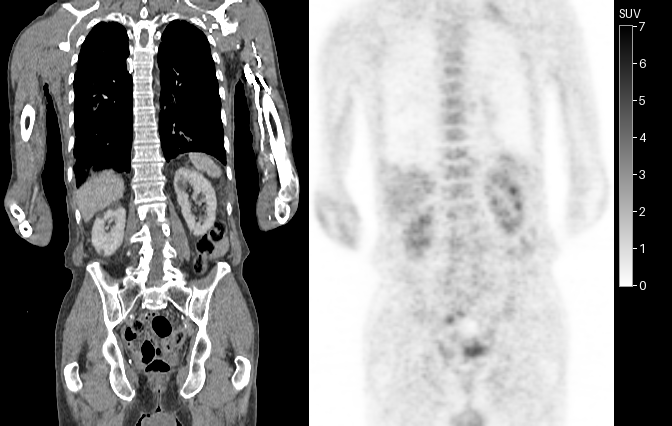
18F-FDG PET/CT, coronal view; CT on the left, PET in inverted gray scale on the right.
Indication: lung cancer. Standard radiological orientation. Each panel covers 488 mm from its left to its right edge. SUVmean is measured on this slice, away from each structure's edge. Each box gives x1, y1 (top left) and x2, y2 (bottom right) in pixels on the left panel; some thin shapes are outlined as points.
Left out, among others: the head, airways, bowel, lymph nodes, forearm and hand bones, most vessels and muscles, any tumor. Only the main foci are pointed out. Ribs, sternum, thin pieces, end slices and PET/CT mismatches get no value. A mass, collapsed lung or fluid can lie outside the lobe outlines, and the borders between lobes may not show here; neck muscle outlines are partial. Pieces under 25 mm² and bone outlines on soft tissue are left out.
The plane lies in the back part of the trunk.
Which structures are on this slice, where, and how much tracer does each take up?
Left kidney x1=173 y1=167 x2=216 y2=235: SUVmean 2.3. Right kidney x1=92 y1=206 x2=125 y2=254: SUVmean 2.3. The liver is at x1=77 y1=171 x2=123 y2=220, SUVmean 1.9. Left lower lobe, x1=157 y1=45 x2=225 y2=162, SUVmean 0.4. Right lower lobe, x1=73 y1=56 x2=131 y2=185, SUVmean 0.5. Left upper lobe x1=160 y1=21 x2=209 y2=55: SUVmean 0.5. The right upper lobe is at x1=77 y1=23 x2=128 y2=68, SUVmean 0.5. The spleen is at x1=188 y1=152 x2=220 y2=175, SUVmean 1.7. Left deep back muscles x1=148 y1=0 x2=167 y2=16: SUVmean 1.0. Right deep back muscles, x1=121 y1=0 x2=140 y2=22, SUVmean 1.1. Left gluteus maximus at x1=225 y1=403 x2=236 y2=423 and x1=240 y1=351 x2=244 y2=352. The right gluteus maximus is at x1=63 y1=323 x2=76 y2=354 and x1=80 y1=403 x2=91 y2=423, SUVmean 0.7. Left gluteus medius, x1=212 y1=274 x2=250 y2=352, SUVmean 0.7. The right gluteus medius is at x1=70 y1=274 x2=99 y2=342, SUVmean 0.7. The left psoas is at outline 169,199 186,236 187,249 189,250 186,258 180,254 176,236 173,234 173,223 169,213, SUVmean 1.1. Left iliacus at x1=194 y1=274 x2=211 y2=286. The right psoas is at x1=126 y1=199 x2=134 y2=234, SUVmean 0.8. Left hip bone outline 218,263 226,263 229,269 222,276 222,279 218,280 214,285 208,298 205,327 203,329 209,342 209,352 203,360 203,372 205,373 203,384 191,397 183,397 180,390 190,372 190,357 192,356 192,349 199,331 197,323 188,314 190,298 192,297 193,287 205,289 213,282 217,273: SUVmean 1.2. The right ilium and ischium are at outline 90,263 98,263 98,269 108,285 116,283 116,299 122,318 111,328 111,333 116,340 116,346 122,358 123,374 128,381 128,386 133,390 130,401 119,397 110,384 110,364 103,354 103,343 109,335 109,330 104,320 101,295 86,267, SUVmean 1.2. Sacrum x1=118 y1=276 x2=191 y2=316: SUVmean 1.3. The left femur is at x1=232 y1=355 x2=249 y2=389, SUVmean 0.4. Right femur, x1=63 y1=362 x2=81 y2=391, SUVmean 0.4. Left humerus, outline 263,84 266,84 269,90 269,97 277,114 283,135 284,151 297,180 297,192 294,198 291,198 288,202 278,198 281,182 276,161 271,151 270,137 262,108, SUVmean 0.5. The right humerus is at x1=20 y1=105 x2=34 y2=142, SUVmean 0.9. The left scapula is at outline 225,0 241,0 230,3 223,11 228,23 236,23 233,33 228,35 223,35 219,25 212,27 215,22 214,17 209,12 202,10 214,11 and x1=187 y1=2 x2=191 y2=5, SUVmean 0.9. Right scapula, outline 96,2 98,4 97,8 82,16 70,30 68,38 69,50 67,52 60,50 60,43 66,40 71,26 76,22 76,17 63,7 64,4 70,4 76,11 84,11 94,6, SUVmean 0.9. The vertebrae (parts of 17 levels) are at x1=143 y1=0 x2=145 y2=3 and x1=140 y1=8 x2=146 y2=18 and x1=123 y1=13 x2=164 y2=31 and x1=133 y1=30 x2=140 y2=48 and x1=146 y1=30 x2=154 y2=48 and x1=133 y1=49 x2=153 y2=65 and x1=133 y1=66 x2=151 y2=78 and x1=133 y1=79 x2=151 y2=93 and x1=133 y1=96 x2=153 y2=110 and x1=134 y1=111 x2=155 y2=125 and x1=134 y1=128 x2=158 y2=144 and x1=132 y1=145 x2=163 y2=160 and x1=132 y1=163 x2=164 y2=181 and x1=132 y1=182 x2=165 y2=202 and x1=138 y1=203 x2=165 y2=219 and x1=162 y1=223 x2=169 y2=235 and x1=131 y1=225 x2=149 y2=241 and x1=139 y1=240 x2=152 y2=264 and x1=163 y1=240 x2=175 y2=256 and x1=126 y1=257 x2=148 y2=275 and x1=163 y1=259 x2=181 y2=277, SUVmean 2.0. Right ribs: x1=105 y1=13 x2=122 y2=22 and x1=87 y1=19 x2=100 y2=27 and x1=127 y1=30 x2=132 y2=38 and x1=77 y1=36 x2=83 y2=46 and x1=129 y1=45 x2=132 y2=53 and x1=71 y1=54 x2=76 y2=65 and x1=70 y1=73 x2=73 y2=82 and x1=70 y1=92 x2=73 y2=102 and x1=70 y1=113 x2=73 y2=125 and x1=68 y1=137 x2=72 y2=151 and x1=68 y1=167 x2=71 y2=179 and x1=76 y1=210 x2=79 y2=222. Left ribs: x1=163 y1=13 x2=178 y2=22 and x1=190 y1=19 x2=203 y2=27 and x1=155 y1=32 x2=159 y2=38 and x1=207 y1=36 x2=214 y2=46 and x1=154 y1=47 x2=156 y2=52 and x1=213 y1=53 x2=217 y2=61 and x1=216 y1=71 x2=222 y2=80 and x1=218 y1=88 x2=223 y2=98 and x1=220 y1=111 x2=225 y2=125 and x1=224 y1=137 x2=228 y2=151 and x1=227 y1=167 x2=230 y2=177 and x1=227 y1=203 x2=230 y2=213.
On PET there is increased uptake at x1=202 y1=190 x2=205 y2=192, in or next to the left kidney (peak SUV 4.5 in this picture).
There is also increased uptake at x1=157 y1=347 x2=171 y2=356 (peak SUV 4.6 in this picture).